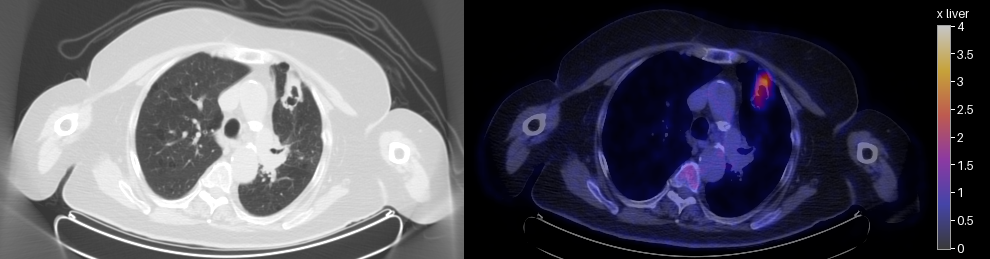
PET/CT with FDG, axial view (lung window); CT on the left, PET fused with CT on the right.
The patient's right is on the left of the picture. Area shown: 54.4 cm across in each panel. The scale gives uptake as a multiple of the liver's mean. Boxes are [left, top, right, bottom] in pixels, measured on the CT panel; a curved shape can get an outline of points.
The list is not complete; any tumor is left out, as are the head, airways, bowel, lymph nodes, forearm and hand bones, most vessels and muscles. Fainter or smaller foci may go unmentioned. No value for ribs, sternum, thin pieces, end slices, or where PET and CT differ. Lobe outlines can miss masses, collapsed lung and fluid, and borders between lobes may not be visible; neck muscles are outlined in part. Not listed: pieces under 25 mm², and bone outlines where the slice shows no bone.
Thoracic level.
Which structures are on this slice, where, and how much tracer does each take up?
| Structure | Location | Uptake |
|---|---|---|
| left lower lobe | [238, 164, 313, 216] | mean uptake 0.2 times the liver's |
| right lower lobe | [145, 163, 212, 199] | mean uptake 0.3 times the liver's |
| left upper lobe | [270, 62, 322, 172] | mean uptake 0.3 times the liver's |
| right upper lobe | [135, 53, 250, 177] | mean uptake 0.2 times the liver's |
| aorta | [240, 81, 266, 118] and [231, 147, 257, 181] | mean uptake 0.8 times the liver's |
| pulmonary artery | [258, 134, 268, 159] | - |
| left deep back muscles | [215, 206, 236, 223] | mean uptake 0.5 times the liver's |
| right deep back muscles | [187, 201, 208, 218] | mean uptake 0.4 times the liver's |
| left humerus | [388, 142, 408, 162] | mean uptake 0.2 times the liver's |
| right humerus | [55, 113, 78, 134] | mean uptake 0.2 times the liver's |
| left scapula | [283, 212, 308, 228] | - |
| right scapula | outline 121,180 129,186 133,195 138,200 148,205 148,211 145,211 124,193 119,186 119,181 | - |
| sternum | [234, 48, 265, 64] | - |
| vertebra | [203, 163, 231, 192] and [200, 192, 227, 211] | mean uptake 1.1 times the liver's |
| right ribs | [148, 61, 172, 85] and [131, 153, 140, 177] and [160, 188, 199, 207] | - |
| left ribs | [313, 91, 324, 114] and [323, 132, 330, 145] and [312, 164, 323, 185] and [248, 216, 261, 222] | - |
A focus of increased uptake lies in the chest, left of the midline, next to the left upper lobe, at [286, 72, 303, 106]; peak uptake 2.8 times the liver's mean.